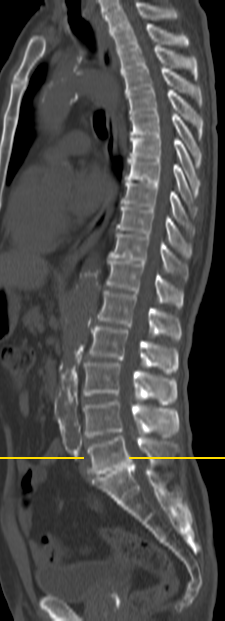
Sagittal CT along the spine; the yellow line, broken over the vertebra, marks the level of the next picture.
The line runs through the body of L5.
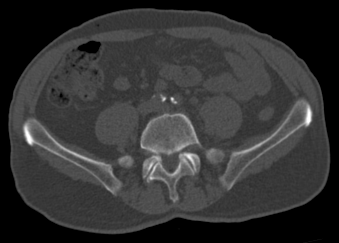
Axial CT, bone window.
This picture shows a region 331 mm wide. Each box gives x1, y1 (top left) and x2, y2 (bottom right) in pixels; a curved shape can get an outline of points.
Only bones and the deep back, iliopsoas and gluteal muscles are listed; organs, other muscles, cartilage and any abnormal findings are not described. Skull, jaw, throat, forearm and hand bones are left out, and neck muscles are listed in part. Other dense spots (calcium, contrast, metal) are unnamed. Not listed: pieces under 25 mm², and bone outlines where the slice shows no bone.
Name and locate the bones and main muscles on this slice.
L5 vertebra at x1=140 y1=113 x2=199 y2=154 and outline 182,158 188,162 193,174 182,175 176,181 178,198 173,200 169,198 168,186 162,180 148,180 148,176 157,162 166,172 175,172. The left ilium is at outline 300,98 309,102 312,109 309,125 300,126 278,145 251,161 226,189 219,178 225,172 231,153 247,149 272,135. Right ilium at outline 28,118 35,118 66,149 110,164 113,175 121,181 121,188 113,194 98,178 72,161 36,143 29,145 22,131 23,122. The sacrum is at x1=205 y1=149 x2=224 y2=163 and x1=119 y1=155 x2=133 y2=166. Left deep back muscles at x1=180 y1=176 x2=218 y2=208. Right deep back muscles: x1=123 y1=175 x2=167 y2=211. The left gluteus medius is at outline 296,132 301,132 301,138 289,154 256,174 243,175 253,162. The right gluteus medius is at outline 37,149 85,170 95,178 96,183 82,182 52,168 37,157. The left psoas is at x1=200 y1=96 x2=239 y2=135. Left iliopsoas: x1=242 y1=139 x2=252 y2=146. Right psoas at x1=97 y1=104 x2=136 y2=145.